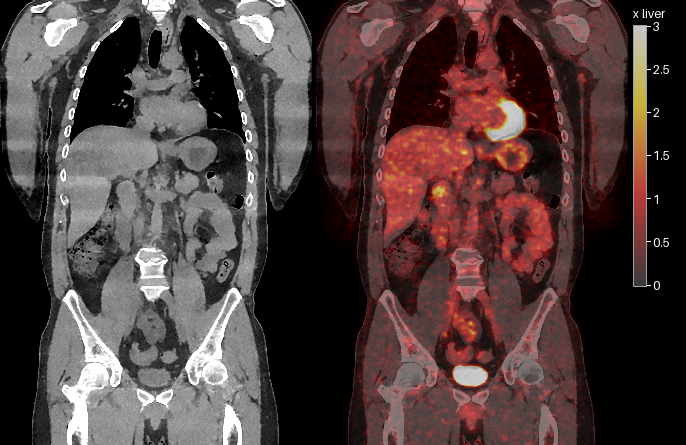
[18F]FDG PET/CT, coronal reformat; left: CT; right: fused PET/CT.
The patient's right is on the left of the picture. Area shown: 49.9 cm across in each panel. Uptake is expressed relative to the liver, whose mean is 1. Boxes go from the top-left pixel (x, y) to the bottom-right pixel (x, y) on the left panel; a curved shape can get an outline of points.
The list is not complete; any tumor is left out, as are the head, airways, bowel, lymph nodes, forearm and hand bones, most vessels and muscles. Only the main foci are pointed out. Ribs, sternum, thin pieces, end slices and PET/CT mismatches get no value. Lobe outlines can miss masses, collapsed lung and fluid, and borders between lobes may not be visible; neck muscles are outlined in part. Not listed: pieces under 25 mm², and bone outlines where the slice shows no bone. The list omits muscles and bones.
The plane lies in the middle of the trunk.
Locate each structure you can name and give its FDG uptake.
Urinary bladder (138, 367) to (170, 385): peak over 3 x liver, where the scale ends. The liver is at (66, 125) to (157, 246), mean uptake on this slice 1.0 times the whole liver's mean. Left lower lobe at (232, 130) to (245, 139). Right lower lobe at outline (131, 115) (125, 125) (93, 123) (84, 126) (70, 139) (72, 125) (81, 120) (90, 119) (94, 116). The right middle lobe is at (74, 90) to (132, 123), mean uptake 0.2 times the liver's. Left upper lobe, (180, 16) to (242, 129), mean uptake 0.2 times the liver's. Right upper lobe, (79, 15) to (139, 90), mean uptake 0.2 times the liver's. Pancreas, (177, 172) to (198, 193) and (122, 191) to (135, 215), mean uptake 0.6 times the liver's. The stomach is at (165, 135) to (216, 170), mean uptake 1.0 times the liver's. Myocardium, (175, 99) to (205, 133), over 3 x liver, where the scale ends. Left atrium, (141, 94) to (184, 125), mean uptake 1.0 times the liver's. Right atrium: (138, 115) to (150, 124). Left ventricle, (176, 106) to (194, 126), mean uptake 1.1 times the liver's. Aorta, (151, 200) to (162, 233) and (161, 52) to (182, 66), mean uptake 0.8 times the liver's. The left iliac vein is at outline (164, 290) (168, 290) (172, 297) (182, 327) (184, 341) (178, 338) (175, 322) (169, 315) (168, 306) (161, 298) (161, 292), mean uptake 0.7 times the liver's. Right iliac vein (124, 287) to (140, 336): mean uptake 1.0 times the liver's. The inferior vena cava is at (133, 120) to (153, 141) and (133, 212) to (142, 239) and (138, 202) to (139, 206), mean uptake 0.8 times the liver's. Portal and splenic vein at (175, 179) to (179, 186). Pulmonary artery, (146, 70) to (184, 89), mean uptake 0.8 times the liver's.
There is also increased uptake at (120, 187) to (127, 195) (peak uptake 2.5 times the liver's mean).